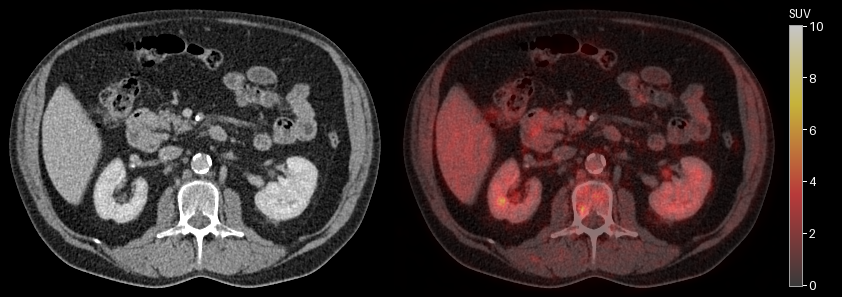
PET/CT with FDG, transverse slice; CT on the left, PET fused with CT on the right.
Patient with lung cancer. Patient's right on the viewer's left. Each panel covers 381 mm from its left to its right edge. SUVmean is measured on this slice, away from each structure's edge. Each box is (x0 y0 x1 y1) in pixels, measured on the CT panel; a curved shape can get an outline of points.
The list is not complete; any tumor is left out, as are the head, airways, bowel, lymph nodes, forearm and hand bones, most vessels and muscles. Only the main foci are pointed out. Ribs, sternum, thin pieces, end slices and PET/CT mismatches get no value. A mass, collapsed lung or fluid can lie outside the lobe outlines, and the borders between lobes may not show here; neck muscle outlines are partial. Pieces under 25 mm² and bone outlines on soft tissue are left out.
Abdominal level.
| Structure | Location | Uptake |
|---|---|---|
| left kidney | (255 156 317 219) | mean SUV 2.5, similar to the liver |
| right kidney | (93 159 148 222) | mean SUV 2.6, above the liver |
| liver | (41 86 100 204) | mean SUV 2.2 |
| pancreas | (157 109 191 132) | mean SUV 1.6, below the liver |
| aorta | (190 153 211 173) | mean SUV 1.7, below the liver |
| IVC | (160 146 182 159) | mean SUV 1.1, below the liver |
| left paraspinal muscles | (206 237 277 272) | mean SUV 0.8 |
| right paraspinal muscles | (116 239 196 273) | mean SUV 1.0 |
| left psoas muscle | (223 189 240 224) | mean SUV 1.1 |
| right psoas muscle | (158 189 172 224) | mean SUV 0.9 |
| vertebra | outline 195,180 209,182 217,189 216,216 220,224 242,233 242,236 231,233 221,236 207,232 200,243 200,258 200,246 194,233 158,236 180,222 178,193 181,186 | mean SUV 2.7 |
Increased uptake in or close to the right kidney lies at (103 197 111 205); SUV up to 5.6 here.